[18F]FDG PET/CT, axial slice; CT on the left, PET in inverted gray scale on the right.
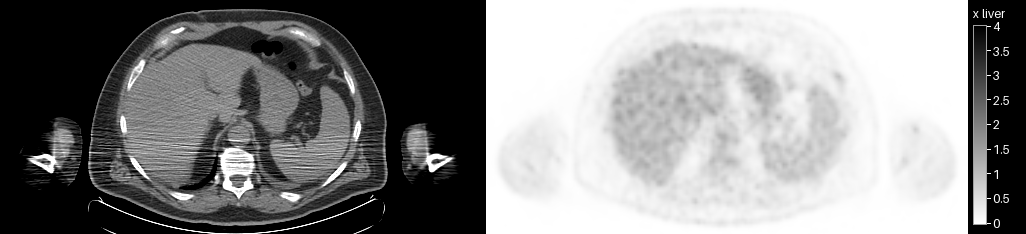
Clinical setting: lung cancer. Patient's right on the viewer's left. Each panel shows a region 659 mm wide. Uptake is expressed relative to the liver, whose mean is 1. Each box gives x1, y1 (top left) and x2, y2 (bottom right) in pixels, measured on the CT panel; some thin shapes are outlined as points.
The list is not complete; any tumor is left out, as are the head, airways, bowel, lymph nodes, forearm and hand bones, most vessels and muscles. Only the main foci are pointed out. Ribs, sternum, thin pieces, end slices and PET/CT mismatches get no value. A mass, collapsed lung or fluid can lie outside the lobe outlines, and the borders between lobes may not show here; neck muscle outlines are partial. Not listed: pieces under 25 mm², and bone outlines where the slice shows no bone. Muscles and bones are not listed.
The slice passes through the abdomen.
| Structure | Location | Uptake |
|---|---|---|
| liver | x1=126 y1=44 x2=262 y2=181 | here 1.0 times the whole liver's mean |
| right lower lobe | x1=196 y1=181 x2=203 y2=184 | - |
| spleen | x1=270 y1=86 x2=349 y2=182 | mean uptake 0.8 times the liver's |
| stomach | x1=255 y1=67 x2=299 y2=134 | mean uptake 1.0 times the liver's |
| aorta | x1=227 y1=125 x2=250 y2=142 | mean uptake 0.9 times the liver's |
| inferior vena cava | x1=208 y1=113 x2=217 y2=119 | - |